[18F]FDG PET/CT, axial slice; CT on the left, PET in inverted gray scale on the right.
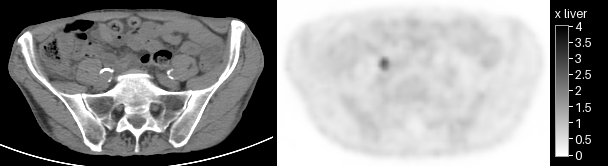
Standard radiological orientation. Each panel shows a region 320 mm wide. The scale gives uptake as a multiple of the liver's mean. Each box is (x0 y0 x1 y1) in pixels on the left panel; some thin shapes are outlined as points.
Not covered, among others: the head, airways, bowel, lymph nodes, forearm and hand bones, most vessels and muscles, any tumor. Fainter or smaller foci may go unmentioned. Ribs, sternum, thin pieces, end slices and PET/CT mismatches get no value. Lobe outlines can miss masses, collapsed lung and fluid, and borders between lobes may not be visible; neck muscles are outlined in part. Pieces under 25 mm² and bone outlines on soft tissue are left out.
Pelvic level.
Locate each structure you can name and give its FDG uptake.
| Structure | Location | Uptake |
|---|---|---|
| left iliac artery | (167 70 175 78) | - |
| right iliac artery | (101 67 112 77) | - |
| left iliac vein | (157 75 178 88) | - |
| right iliac vein | (97 77 107 88) | - |
| left deep back muscles | (141 134 167 152) | mean uptake 0.4 times the liver's |
| right deep back muscles | (106 133 132 153) | mean uptake 0.4 times the liver's |
| left gluteus maximus | (190 112 235 147) | mean uptake 0.3 times the liver's |
| right gluteus maximus | (52 124 82 150) | mean uptake 0.4 times the liver's |
| left gluteus medius | outline 248,43 254,44 258,49 258,70 230,105 208,124 199,126 212,100 243,66 | mean uptake 0.4 times the liver's |
| right gluteus medius | outline 15,63 70,114 76,125 74,130 68,129 44,110 31,91 13,74 12,66 | mean uptake 0.4 times the liver's |
| left gluteus minimus | (234 60 241 73) | - |
| left iliopsoas | outline 228,44 229,61 221,74 207,86 193,88 188,80 180,78 174,71 173,59 183,55 194,61 194,76 198,78 222,60 | mean uptake 0.4 times the liver's |
| right iliopsoas | (53 59 100 93) | mean uptake 0.5 times the liver's |
| left ilium | outline 232,21 239,21 244,25 237,62 208,99 186,142 176,147 169,141 171,129 186,109 191,92 210,87 228,65 232,47 | mean uptake 0.7 times the liver's |
| right ilium | outline 27,32 31,34 34,61 40,73 58,91 69,95 79,94 85,109 102,126 104,139 99,151 84,142 81,130 69,109 29,68 18,41 | mean uptake 0.8 times the liver's |
| sacrum | (82 74 190 143) | mean uptake 0.7 times the liver's |
Further areas of uptake in the abdomen or pelvis: (105 60 109 67); peak uptake 2.6 times the liver's mean.